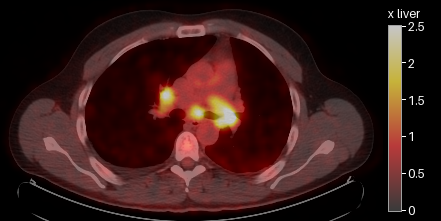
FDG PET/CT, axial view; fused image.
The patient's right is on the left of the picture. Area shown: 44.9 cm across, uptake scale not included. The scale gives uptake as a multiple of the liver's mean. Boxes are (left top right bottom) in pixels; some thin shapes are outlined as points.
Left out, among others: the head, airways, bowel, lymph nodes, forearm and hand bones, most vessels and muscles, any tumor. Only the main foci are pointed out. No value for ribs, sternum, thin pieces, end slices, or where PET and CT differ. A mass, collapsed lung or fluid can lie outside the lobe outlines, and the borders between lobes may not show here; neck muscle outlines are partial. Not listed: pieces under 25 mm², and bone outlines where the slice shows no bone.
Thoracic level.
Left lower lobe (206 130 280 172): mean uptake 0.5 times the liver's. Right lower lobe (92 120 183 173): mean uptake 0.3 times the liver's. Left upper lobe (231 38 292 149): mean uptake 0.3 times the liver's. Right upper lobe (85 36 213 138): mean uptake 0.2 times the liver's. Aorta (188 62 212 86) and (197 123 219 145): mean uptake 0.7 times the liver's. Pulmonary artery, (176 62 234 124), mean uptake 0.8 times the liver's outside the focus. The left deep back muscles are at (191 175 223 194), mean uptake 0.3 times the liver's. Right deep back muscles, (150 175 183 196), mean uptake 0.3 times the liver's. The left scapula is at outline 328,140 333,143 330,151 315,154 299,170 282,177 271,187 278,177 291,173 302,166 322,143. Right scapula at outline 46,137 51,137 77,166 92,173 102,187 90,175 79,170 64,153 47,149 44,142. The sternum is at (177 25 204 37). Vertebrae (parts of two levels) (176 132 197 160) and (174 166 181 171) and (194 166 200 170) and (171 167 204 184): mean uptake 0.8 times the liver's. The right ribs are at (111 39 144 63) and (79 85 90 105) and (78 119 85 143) and outline 93,158 115,176 117,183 105,179 97,172 90,161. Left ribs at (239 35 272 61) and (290 88 299 114) and (287 128 297 151) and (256 161 283 182).
Focal uptake at the edge of the pulmonary artery, at (211 104 238 128): peak above 2.5 times the liver's mean, the top of the scale. A focus of increased uptake lies in the chest, right of the midline, next to the right upper lobe, at (160 87 174 110); peak above 2.5 times the liver's mean, the top of the scale. A focus of increased uptake lies in the chest, near the midline, next to the pulmonary artery, at (190 107 207 119); peak above 2.5 times the liver's mean, the top of the scale.